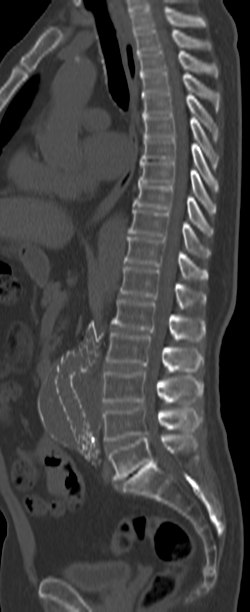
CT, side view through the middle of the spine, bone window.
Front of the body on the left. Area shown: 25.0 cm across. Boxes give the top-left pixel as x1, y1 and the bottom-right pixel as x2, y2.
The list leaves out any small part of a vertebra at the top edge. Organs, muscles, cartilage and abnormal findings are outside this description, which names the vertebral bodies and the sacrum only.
Vertebral bodies, top to bottom:
- C7: x1=129 y1=0 x2=146 y2=8 (only partly shown)
- T1: x1=132 y1=12 x2=152 y2=29
- T2: x1=137 y1=33 x2=159 y2=50
- T3: x1=140 y1=54 x2=164 y2=71
- T4: x1=143 y1=75 x2=169 y2=92
- T5: x1=144 y1=93 x2=172 y2=113
- T6: x1=144 y1=117 x2=175 y2=137
- T7: x1=146 y1=141 x2=176 y2=158
- T8: x1=143 y1=162 x2=175 y2=182
- T9: x1=137 y1=186 x2=173 y2=209
- T10: x1=132 y1=210 x2=169 y2=236
- T11: x1=128 y1=237 x2=164 y2=263
- T12: x1=121 y1=267 x2=159 y2=296
- L1: x1=115 y1=300 x2=155 y2=329
- L2: x1=107 y1=333 x2=149 y2=362
- L3: x1=104 y1=372 x2=145 y2=401
- L4: x1=104 y1=408 x2=146 y2=440
- L5: x1=110 y1=439 x2=150 y2=478
- Sacrum and coccyx: x1=123 y1=459 x2=224 y2=602